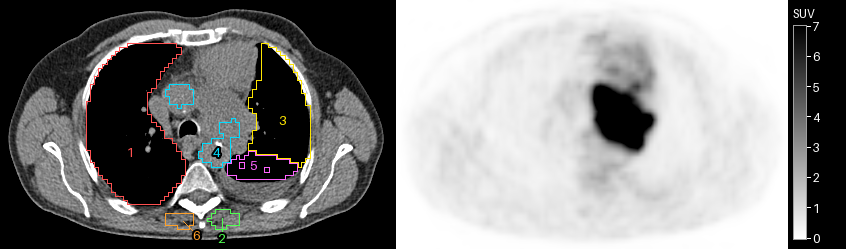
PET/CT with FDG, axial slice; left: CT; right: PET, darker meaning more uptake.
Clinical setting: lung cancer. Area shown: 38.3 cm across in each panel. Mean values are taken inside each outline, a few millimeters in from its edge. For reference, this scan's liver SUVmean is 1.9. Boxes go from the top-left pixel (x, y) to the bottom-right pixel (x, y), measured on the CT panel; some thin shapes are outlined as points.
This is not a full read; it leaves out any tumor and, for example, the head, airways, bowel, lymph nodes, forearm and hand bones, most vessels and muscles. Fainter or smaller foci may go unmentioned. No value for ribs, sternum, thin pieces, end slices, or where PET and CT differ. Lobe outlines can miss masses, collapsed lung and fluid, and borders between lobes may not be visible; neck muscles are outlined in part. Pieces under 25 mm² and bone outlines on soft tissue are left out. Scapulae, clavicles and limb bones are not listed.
The slice passes through the chest.
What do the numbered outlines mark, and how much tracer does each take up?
1: upper lobe of the right lung, mean SUV 0.5, well below the liver
2: left paraspinal muscles, mean SUV 0.7
3: upper lobe of the left lung, mean SUV 0.5, well below the liver
4: aorta, mean SUV 1.5, below the liver
5: lower lobe of the left lung, mean SUV 0.6, well below the liver
6: right paraspinal muscles, mean SUV 0.6
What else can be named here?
Lower lobe of the right lung: (161, 188) to (176, 204)
Sternum: (180, 29) to (216, 45)
Vertebrae (parts of three levels): (180, 163) to (215, 192) and (179, 198) to (218, 217) and (207, 198) to (215, 203) and (182, 200) to (195, 205) and (200, 221) to (204, 226); mean SUV 1.8
Right ribs: outline (136, 36) (144, 36) (144, 40) (120, 49) (99, 69) (90, 87) (86, 106) (83, 106) (83, 92) (97, 64) (111, 52) (111, 49) and (80, 144) to (96, 182) and (171, 188) to (180, 204) and (108, 200) to (136, 214)
Left ribs: (271, 46) to (310, 106) and (301, 152) to (312, 183) and (260, 200) to (286, 211)
An area of increased uptake lies in the chest, left of the midline, next to the upper lobe of the left lung and the aorta, covering (195, 48) to (260, 154); peak above the display maximum of SUV 7. A focus of increased uptake lies in the chest, left of the midline, at (227, 48) to (236, 55); SUV up to 2.8 here.